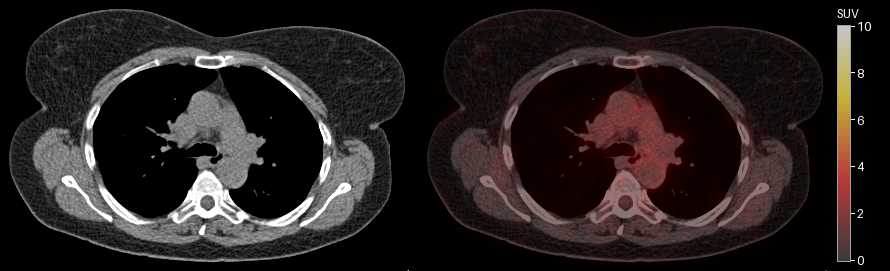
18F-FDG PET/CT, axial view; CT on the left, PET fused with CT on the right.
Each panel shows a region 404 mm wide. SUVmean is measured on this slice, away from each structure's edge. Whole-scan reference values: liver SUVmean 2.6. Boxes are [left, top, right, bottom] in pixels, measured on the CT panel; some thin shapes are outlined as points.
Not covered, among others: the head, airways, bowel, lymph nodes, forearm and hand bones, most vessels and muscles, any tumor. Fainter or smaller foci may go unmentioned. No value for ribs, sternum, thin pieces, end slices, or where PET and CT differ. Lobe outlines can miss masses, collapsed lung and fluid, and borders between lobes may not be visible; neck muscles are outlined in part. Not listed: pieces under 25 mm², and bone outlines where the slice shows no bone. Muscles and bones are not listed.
Chest.
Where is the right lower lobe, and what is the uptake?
Outline 196,168 195,178 184,198 167,212 140,215 120,202 152,196 159,191 178,190 193,178; SUVmean about 0.4, well below the liver.
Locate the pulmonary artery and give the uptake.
At [220, 106, 255, 162]; SUVmean about 1.7, below the liver.
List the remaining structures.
Left upper lobe: [220, 66, 322, 186]; SUVmean about 0.4, well below the liver
Aorta: [189, 91, 219, 125] and [216, 157, 247, 189]; SUVmean about 1.5, below the liver
Right upper lobe: [94, 65, 216, 201]; SUVmean about 0.4, well below the liver
Left lower lobe: [229, 174, 309, 218]; SUVmean about 0.5, well below the liver